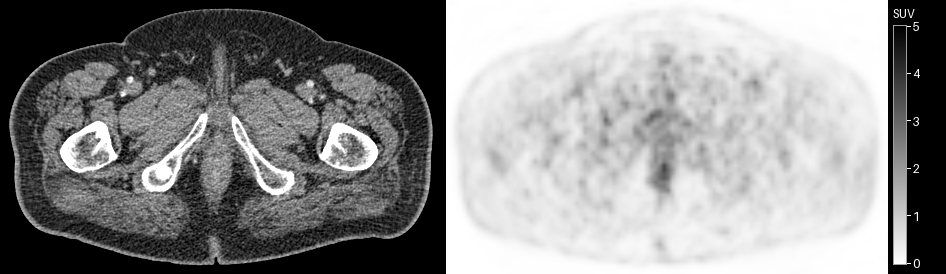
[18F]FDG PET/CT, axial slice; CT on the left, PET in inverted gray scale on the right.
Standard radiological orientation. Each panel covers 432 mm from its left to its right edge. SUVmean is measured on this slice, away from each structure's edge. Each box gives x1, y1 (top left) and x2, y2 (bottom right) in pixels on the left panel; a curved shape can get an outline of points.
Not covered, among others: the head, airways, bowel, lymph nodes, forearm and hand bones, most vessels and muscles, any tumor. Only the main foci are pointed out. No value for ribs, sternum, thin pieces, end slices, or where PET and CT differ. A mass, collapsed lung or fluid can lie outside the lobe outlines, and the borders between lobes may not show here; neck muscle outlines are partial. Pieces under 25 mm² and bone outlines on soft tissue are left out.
Pelvic level.
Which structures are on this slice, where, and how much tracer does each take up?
Anatomy and uptake:
Left gluteus maximus: x1=242 y1=183 x2=390 y2=234; SUVmean about 0.5
Right gluteus maximus: x1=51 y1=178 x2=184 y2=234; SUVmean about 0.6
Left iliopsoas: x1=323 y1=104 x2=344 y2=126; SUVmean about 0.8
Right iliopsoas: x1=94 y1=101 x2=114 y2=125; SUVmean about 1.1
Left inferior pubic (ischiopubic) ramus and ischium: outline 233,115 245,129 249,142 270,165 292,172 294,182 286,193 272,194 259,185 233,133; SUVmean about 1.1
Right inferior pubic (ischiopubic) ramus and ischium: outline 201,114 206,114 205,127 183,152 172,184 165,191 150,191 141,177 144,169 159,163 179,145; SUVmean about 1.0
Left femur: x1=320 y1=123 x2=378 y2=171; SUVmean about 0.7
Right femur: x1=60 y1=121 x2=116 y2=172; SUVmean about 0.8